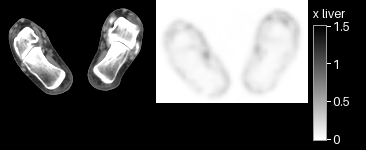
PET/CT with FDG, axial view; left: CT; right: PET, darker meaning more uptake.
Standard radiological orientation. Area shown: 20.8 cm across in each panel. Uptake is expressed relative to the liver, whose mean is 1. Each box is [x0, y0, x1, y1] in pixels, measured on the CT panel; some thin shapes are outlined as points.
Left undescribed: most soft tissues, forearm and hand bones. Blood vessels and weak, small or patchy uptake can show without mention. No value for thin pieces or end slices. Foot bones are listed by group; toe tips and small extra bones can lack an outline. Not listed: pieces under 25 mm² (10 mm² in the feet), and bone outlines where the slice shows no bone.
Ankle or foot level.
Anatomy and uptake:
Left fibula: [134, 41, 138, 50]
Left tibia: [110, 18, 114, 22]
Left tarsal bones: [94, 17, 137, 82]; mean uptake 0.1 times the liver's
Right tarsal bones: [14, 27, 64, 88]; mean uptake 0.1 times the liver's